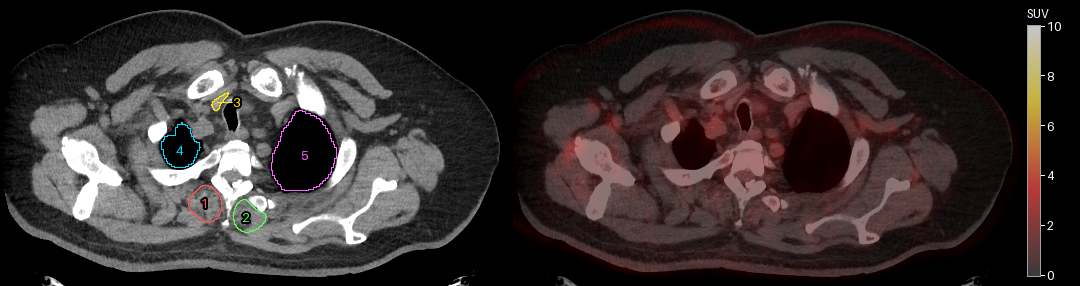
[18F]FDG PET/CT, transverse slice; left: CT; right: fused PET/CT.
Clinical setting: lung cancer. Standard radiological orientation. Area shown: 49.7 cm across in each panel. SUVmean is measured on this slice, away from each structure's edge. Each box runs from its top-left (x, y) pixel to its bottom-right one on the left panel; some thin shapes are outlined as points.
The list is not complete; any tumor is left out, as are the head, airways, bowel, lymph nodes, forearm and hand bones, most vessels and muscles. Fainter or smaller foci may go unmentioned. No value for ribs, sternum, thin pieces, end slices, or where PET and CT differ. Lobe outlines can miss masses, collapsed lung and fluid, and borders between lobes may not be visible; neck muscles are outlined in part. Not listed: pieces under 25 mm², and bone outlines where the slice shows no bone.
The slice passes through the thoracic inlet.
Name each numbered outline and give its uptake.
1: right paraspinal muscles, mean SUV 0.8
2: left paraspinal muscles, mean SUV 0.8
3: right lobe of the thyroid
4: upper lobe of the right lung, mean SUV 0.7
5: upper lobe of the left lung, mean SUV 0.5
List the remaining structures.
Left clavicle: (253, 69) to (281, 96); mean SUV 1.1
Right clavicle: (186, 71) to (222, 98); mean SUV 1.0
Left scapula: outline (377, 178) (393, 180) (396, 185) (379, 192) (354, 220) (353, 229) (364, 236) (362, 241) (348, 242) (343, 226) (335, 220) (313, 220) (294, 230) (294, 224) (312, 217) (335, 214) (346, 218) (356, 212) (368, 202) (372, 184); mean SUV 0.8
Right scapula: (62, 138) to (122, 218); mean SUV 1.0
Vertebrae (parts of three levels): (219, 141) to (248, 150) and (211, 154) to (251, 224) and (251, 197) to (265, 210); mean SUV 1.3
Right ribs: (149, 124) to (165, 142) and outline (215, 151) (219, 156) (214, 164) (180, 183) (166, 184) (154, 173) (183, 170)
Left ribs: (297, 75) to (324, 117) and (329, 142) to (354, 186) and (252, 157) to (258, 166) and (268, 200) to (274, 206)